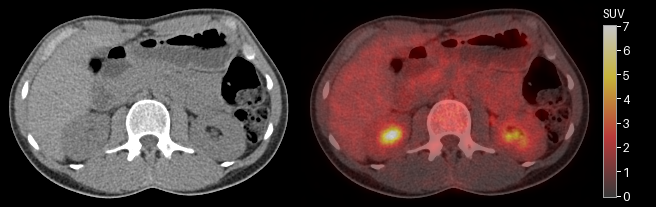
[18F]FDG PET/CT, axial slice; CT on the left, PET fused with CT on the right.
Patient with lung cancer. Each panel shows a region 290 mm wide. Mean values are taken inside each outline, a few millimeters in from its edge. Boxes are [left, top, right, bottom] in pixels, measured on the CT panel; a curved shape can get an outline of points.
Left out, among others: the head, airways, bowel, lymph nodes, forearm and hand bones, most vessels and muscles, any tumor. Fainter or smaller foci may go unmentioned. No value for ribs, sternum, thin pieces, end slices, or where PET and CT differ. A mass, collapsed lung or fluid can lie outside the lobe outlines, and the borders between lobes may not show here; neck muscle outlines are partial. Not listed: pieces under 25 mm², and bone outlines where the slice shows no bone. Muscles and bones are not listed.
The slice passes through the abdomen.
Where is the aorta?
At [151, 80, 167, 96].
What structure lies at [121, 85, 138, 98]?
Inferior vena cava.
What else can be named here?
Stomach: [130, 27, 235, 70]; SUVmean about 1.0
Right kidney: [64, 114, 106, 149]; SUVmean about 2.2
Left kidney: [191, 113, 244, 158]; SUVmean about 2.2
Liver: [28, 30, 130, 159]; SUVmean about 1.7
Gallbladder: [94, 48, 104, 56]
Pancreas: [113, 60, 164, 87]; SUVmean about 1.9
Increased uptake in or close to the left kidney lies at [205, 132, 218, 139]; peak SUV 4.8 in this picture. On PET there is increased uptake at [80, 127, 99, 142], in or next to the right kidney (peak over SUV 7, where the scale ends).